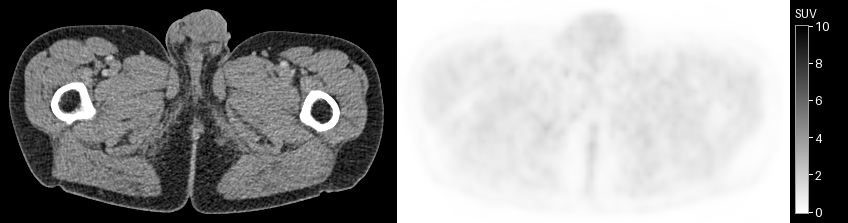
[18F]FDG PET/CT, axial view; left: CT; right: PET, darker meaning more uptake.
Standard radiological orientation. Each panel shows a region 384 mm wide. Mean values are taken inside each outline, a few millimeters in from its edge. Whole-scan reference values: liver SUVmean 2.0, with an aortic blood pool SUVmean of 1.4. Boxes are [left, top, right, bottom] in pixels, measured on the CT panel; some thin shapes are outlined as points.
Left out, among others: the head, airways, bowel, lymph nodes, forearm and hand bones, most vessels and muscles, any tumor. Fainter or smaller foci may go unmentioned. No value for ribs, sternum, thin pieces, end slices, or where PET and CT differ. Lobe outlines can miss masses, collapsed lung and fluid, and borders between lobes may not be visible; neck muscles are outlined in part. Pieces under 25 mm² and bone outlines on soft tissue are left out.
Upper thighs.
Outlined structures:
Left gluteus maximus: [222, 141, 332, 197]; mean SUV 0.9
Right gluteus maximus: [54, 137, 157, 193]; mean SUV 0.8
Left femur: [300, 90, 339, 131]; mean SUV 0.7
Right femur: [51, 82, 95, 122]; mean SUV 0.7